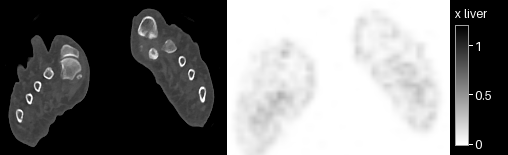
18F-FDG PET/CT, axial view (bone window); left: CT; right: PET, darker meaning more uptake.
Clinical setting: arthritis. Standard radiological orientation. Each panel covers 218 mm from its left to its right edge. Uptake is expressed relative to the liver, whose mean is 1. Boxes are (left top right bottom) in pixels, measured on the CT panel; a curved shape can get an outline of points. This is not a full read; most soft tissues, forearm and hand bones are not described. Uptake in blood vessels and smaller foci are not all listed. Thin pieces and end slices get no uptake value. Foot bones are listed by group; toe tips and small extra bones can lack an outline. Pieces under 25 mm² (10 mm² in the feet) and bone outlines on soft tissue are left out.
The slice passes through the ankles or feet.
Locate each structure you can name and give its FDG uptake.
Structures:
- Left metatarsal bones: (141 34 176 58) and (199 85 206 101) and (179 54 186 66) and (188 67 195 79)
- Right metatarsal bones: (59 56 81 79) and (44 67 54 78) and (16 108 23 122) and (33 80 41 90) and (25 93 32 104); mean uptake 0.1 times the liver's
- Left toe bones: (139 14 158 35); mean uptake 0.1 times the liver's
- Right toe bones: (61 42 78 55)